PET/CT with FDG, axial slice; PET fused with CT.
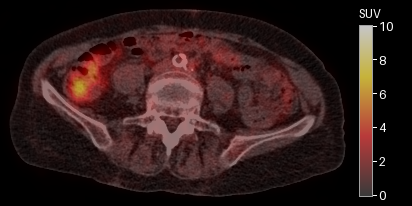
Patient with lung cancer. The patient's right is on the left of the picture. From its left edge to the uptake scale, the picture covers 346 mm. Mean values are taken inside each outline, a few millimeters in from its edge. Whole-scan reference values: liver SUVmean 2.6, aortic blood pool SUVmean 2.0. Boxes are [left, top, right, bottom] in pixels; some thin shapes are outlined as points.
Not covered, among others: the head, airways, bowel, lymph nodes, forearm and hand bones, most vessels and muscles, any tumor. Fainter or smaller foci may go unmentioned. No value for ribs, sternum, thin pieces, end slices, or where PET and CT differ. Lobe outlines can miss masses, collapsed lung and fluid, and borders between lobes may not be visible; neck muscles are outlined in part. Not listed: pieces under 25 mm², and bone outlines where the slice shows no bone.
Lower abdomen, at the iliac crests.
| Structure | Location | Uptake |
|---|---|---|
| left common iliac artery | [184, 60, 194, 71] | - |
| right common iliac artery | [172, 55, 185, 66] | - |
| left paraspinal muscles | [175, 146, 216, 177] | mean SUV 0.9 |
| right paraspinal muscles | [115, 134, 163, 173] | mean SUV 0.9 |
| left gluteus medius | [247, 138, 296, 157] | - |
| right gluteus medius | [57, 109, 71, 120] and [78, 126, 85, 134] | - |
| left psoas muscle | [207, 78, 233, 108] | mean SUV 1.0 |
| left iliacus muscle | [241, 129, 259, 133] | - |
| right psoas muscle | [113, 64, 145, 96] | mean SUV 1.2 |
| right iliacus muscle | [84, 109, 99, 116] | - |
| left iliac bone | outline 306,115 314,115 313,125 306,133 258,143 228,168 220,162 220,155 235,135 249,137 277,132 | mean SUV 1.2 |
| right iliac bone | outline 41,78 45,78 70,106 105,126 112,141 108,151 100,150 93,143 82,123 43,96 | mean SUV 1.1 |
| vertebrae (parts of two levels) | [149, 70, 200, 93] and outline 150,97 194,98 199,101 199,116 216,124 219,131 198,130 194,126 191,133 180,135 167,154 162,134 153,128 149,133 146,125 123,122 124,118 145,114 146,101 | mean SUV 1.3 |
Further areas of uptake in the abdomen or pelvis: [71, 62, 97, 98]; SUV up to 6.7 here.